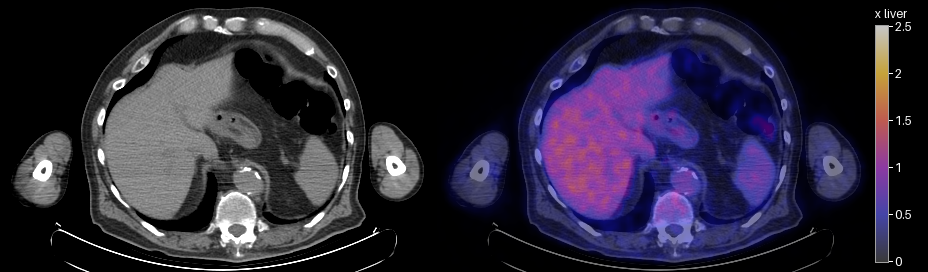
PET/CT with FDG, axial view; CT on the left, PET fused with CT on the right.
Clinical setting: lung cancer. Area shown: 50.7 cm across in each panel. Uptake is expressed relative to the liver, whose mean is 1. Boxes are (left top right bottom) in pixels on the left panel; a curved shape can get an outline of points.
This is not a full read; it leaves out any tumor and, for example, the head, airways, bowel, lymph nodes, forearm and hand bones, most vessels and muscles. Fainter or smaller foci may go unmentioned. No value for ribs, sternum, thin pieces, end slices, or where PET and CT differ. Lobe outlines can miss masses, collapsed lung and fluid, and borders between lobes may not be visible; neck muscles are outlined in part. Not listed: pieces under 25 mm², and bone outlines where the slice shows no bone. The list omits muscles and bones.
Level of the lung bases and upper abdomen.
Outlined structures:
- Liver: (104 56 232 218); mean uptake on this slice 1.0 times the whole liver's mean
- Lower lobe of the left lung: (264 213 282 223)
- Lower lobe of the right lung: outline 210,174 216,182 216,194 212,214 206,224 194,230 167,230 149,221 180,222 193,215 207,196 and (108 88 131 112)
- Middle lobe of the right lung: outline 176,37 180,37 168,44 158,56 156,66 147,80 133,89 123,87 148,66 155,51 164,42
- Upper lobe of the left lung: (324 73 339 96)
- Spleen: (294 137 337 204); about 0.7 x liver
- Stomach with its contents: (210 111 261 148); about 0.6 x liver
- Aorta: (233 168 263 194); about 0.7 x liver
- IVC: (194 149 202 155)